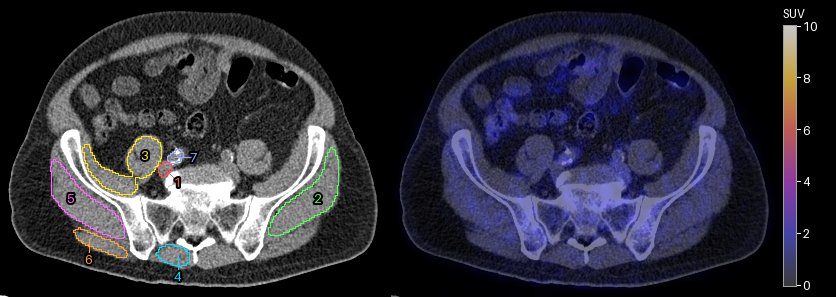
PET/CT with FDG, transverse slice; CT on the left, PET fused with CT on the right.
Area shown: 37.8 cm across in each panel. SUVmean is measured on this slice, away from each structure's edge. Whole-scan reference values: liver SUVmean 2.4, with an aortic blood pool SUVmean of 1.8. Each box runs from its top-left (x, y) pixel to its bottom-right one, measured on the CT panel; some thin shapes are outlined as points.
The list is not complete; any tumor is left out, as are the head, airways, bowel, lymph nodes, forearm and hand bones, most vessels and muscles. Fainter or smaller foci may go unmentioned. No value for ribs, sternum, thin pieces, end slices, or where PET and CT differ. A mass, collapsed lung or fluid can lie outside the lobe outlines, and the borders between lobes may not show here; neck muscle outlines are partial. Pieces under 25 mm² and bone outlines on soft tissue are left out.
The slice passes through the pelvis.
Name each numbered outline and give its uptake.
1: right iliac vein
2: left gluteus medius, SUVmean 0.9
3: right iliopsoas, SUVmean 0.8
4: right deep back muscles, SUVmean 0.9
5: right gluteus medius, SUVmean 1.1
6: right gluteus maximus, SUVmean 0.8
7: right iliac artery
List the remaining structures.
Left iliac artery: (222, 150) to (234, 161)
Left iliac vein: (219, 159) to (240, 178)
Left deep back muscles: (201, 246) to (235, 266); SUVmean 0.8
Left gluteus maximus: (264, 226) to (315, 255); SUVmean 0.6
Left iliacus: outline (301, 129) (308, 136) (308, 157) (303, 168) (288, 185) (261, 194) (259, 184) (277, 172) (289, 157); SUVmean 0.8
Left psoas: (236, 139) to (271, 172); SUVmean 0.7
Left ilium: outline (309, 126) (320, 127) (324, 132) (320, 163) (300, 188) (272, 210) (261, 248) (254, 258) (247, 260) (235, 239) (247, 220) (252, 199) (277, 195) (298, 178) (309, 157); SUVmean 1.4
Right ilium: outline (71, 129) (80, 133) (84, 166) (102, 189) (125, 198) (141, 198) (141, 217) (155, 239) (146, 258) (139, 258) (130, 251) (130, 239) (118, 207) (88, 188) (68, 163) (61, 139); SUVmean 1.5
Sacrum: (142, 182) to (249, 260); SUVmean 1.4